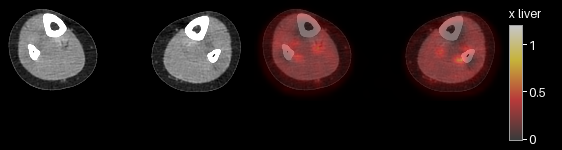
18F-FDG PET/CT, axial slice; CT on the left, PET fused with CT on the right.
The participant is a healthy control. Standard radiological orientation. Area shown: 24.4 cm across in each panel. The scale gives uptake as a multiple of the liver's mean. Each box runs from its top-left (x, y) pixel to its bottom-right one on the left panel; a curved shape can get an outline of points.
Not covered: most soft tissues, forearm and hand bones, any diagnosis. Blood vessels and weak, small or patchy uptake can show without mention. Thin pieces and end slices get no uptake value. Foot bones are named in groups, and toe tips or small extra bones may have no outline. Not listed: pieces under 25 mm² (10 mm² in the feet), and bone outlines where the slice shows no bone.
The slice passes through the lower legs.
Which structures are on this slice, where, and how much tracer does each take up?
Outlined structures:
- Left fibula: (207, 49) to (220, 62)
- Right fibula: (28, 44) to (39, 59)
- Left tibia: (185, 16) to (209, 40); mean uptake 0.1 times the liver's
- Right tibia: (43, 13) to (66, 37); mean uptake 0.1 times the liver's